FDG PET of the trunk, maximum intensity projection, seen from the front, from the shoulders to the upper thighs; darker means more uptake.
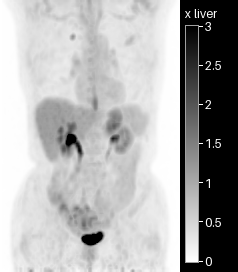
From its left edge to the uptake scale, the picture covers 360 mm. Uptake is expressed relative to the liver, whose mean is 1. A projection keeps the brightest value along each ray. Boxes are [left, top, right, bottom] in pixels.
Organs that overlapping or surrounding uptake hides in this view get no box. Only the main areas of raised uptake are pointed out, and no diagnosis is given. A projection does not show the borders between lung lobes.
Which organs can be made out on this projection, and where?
[{"structure": "heart", "location": "[73, 69, 127, 110]", "uptake": "peak uptake 0.8 times the liver's mean"}, {"structure": "liver", "location": "[34, 97, 106, 162]", "uptake": "projected value about 1.0 x the liver's mean"}, {"structure": "spleen", "location": "[111, 102, 147, 140]", "uptake": "projected value about 0.7 x the liver's mean"}, {"structure": "right kidney", "location": "[50, 119, 81, 160]", "uptake": "peak above 3 times the liver's mean, the top of the scale"}, {"structure": "left kidney", "location": "[104, 119, 133, 155]", "uptake": "peak uptake 2.7 times the liver's mean"}, {"structure": "urinary bladder", "location": "[77, 231, 106, 247]", "uptake": "peak above 3 times the liver's mean, the top of the scale"}]